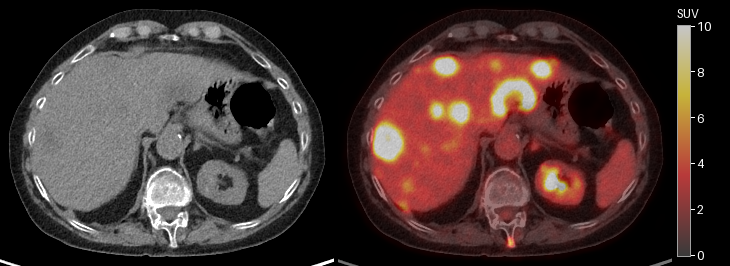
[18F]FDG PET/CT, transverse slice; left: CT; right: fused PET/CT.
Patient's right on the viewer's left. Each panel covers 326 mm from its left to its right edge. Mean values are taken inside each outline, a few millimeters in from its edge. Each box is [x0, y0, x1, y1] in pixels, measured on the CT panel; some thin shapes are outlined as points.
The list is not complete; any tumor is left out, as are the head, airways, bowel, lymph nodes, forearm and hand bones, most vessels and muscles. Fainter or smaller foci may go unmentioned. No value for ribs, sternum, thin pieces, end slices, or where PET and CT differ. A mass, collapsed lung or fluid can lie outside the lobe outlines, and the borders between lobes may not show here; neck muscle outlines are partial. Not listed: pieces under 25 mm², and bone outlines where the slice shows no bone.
Abdominal level.
The left adrenal is at [193, 139, 208, 150]. The left kidney is at [197, 161, 246, 204], mean SUV 6.0. The liver is at outline 98,53 112,54 99,55 89,64 89,69 101,79 113,79 124,70 126,64 116,56 137,59 150,53 203,57 193,60 188,66 191,76 197,81 209,81 215,77 217,65 222,64 231,75 213,81 200,97 195,81 185,73 171,73 157,79 146,98 150,105 145,110 150,111 155,121 168,118 157,132 149,129 148,121 139,124 137,156 126,186 99,207 80,210 70,207 66,198 58,203 55,201 41,180 35,155 45,163 58,163 68,148 68,135 54,119 43,118 38,122 38,119 50,91 76,65, mean SUV 3.1 outside the focus. Spleen, [258, 139, 299, 207], mean SUV 2.6. The stomach with its contents is at [187, 76, 240, 143], mean SUV 1.3; within 1 cm of its outline or inside it: peak above the display maximum of SUV 10. Aorta [157, 133, 182, 160]: mean SUV 2.5. IVC: [138, 122, 149, 132]. Left paraspinal muscles [178, 222, 231, 244]: mean SUV 0.8. The right paraspinal muscles are at [106, 226, 164, 244], mean SUV 1.0. Vertebrae (parts of two levels), [145, 168, 189, 227] and [173, 199, 186, 205] and [178, 212, 187, 221] and outline 177,219 183,220 185,225 176,228 174,232 176,245 173,247 168,232 163,228 156,228 155,224 160,221 171,223, mean SUV 1.3. Right ribs: [71, 50, 88, 62] and [52, 73, 62, 84] and [37, 98, 44, 108] and [29, 130, 34, 144] and [34, 176, 48, 200] and [71, 221, 93, 231]. The left ribs are at [255, 56, 269, 67] and [278, 79, 288, 88] and [293, 103, 300, 113] and [301, 134, 307, 149] and [281, 181, 297, 201] and [233, 222, 256, 228].
On PET there is increased uptake at [204, 166, 233, 196] and [236, 179, 241, 188], in or next to the left kidney (brightest of these: peak above the display maximum of SUV 10).
Focal uptake in the liver, at [106, 145, 111, 149]: SUV up to 5.0 here.
There is also increased uptake at [151, 76, 194, 118], [34, 120, 67, 163], [90, 99, 133, 128], [92, 56, 122, 77], [191, 59, 218, 79] and [65, 180, 74, 190] (highest among them: peak above the display maximum of SUV 10).